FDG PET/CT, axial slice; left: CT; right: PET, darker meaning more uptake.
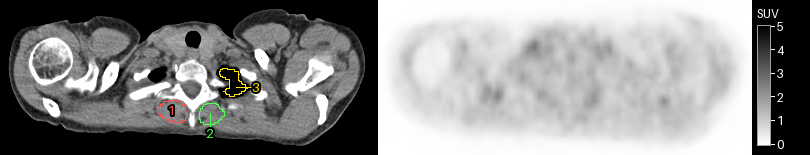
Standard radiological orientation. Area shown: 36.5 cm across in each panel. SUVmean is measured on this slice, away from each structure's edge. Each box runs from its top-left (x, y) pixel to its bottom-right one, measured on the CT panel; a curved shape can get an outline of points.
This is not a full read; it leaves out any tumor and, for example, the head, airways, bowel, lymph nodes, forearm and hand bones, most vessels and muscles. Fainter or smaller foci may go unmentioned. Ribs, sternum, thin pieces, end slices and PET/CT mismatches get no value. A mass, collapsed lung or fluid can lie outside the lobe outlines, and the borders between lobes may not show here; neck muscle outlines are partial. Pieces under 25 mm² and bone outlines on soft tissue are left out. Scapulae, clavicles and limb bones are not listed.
Lower neck and top of the chest.
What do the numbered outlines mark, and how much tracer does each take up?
1: right deep back muscles, SUVmean 1.2
2: left deep back muscles, SUVmean 1.3
3: left upper lobe
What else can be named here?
Right upper lobe: (149, 71) to (161, 80)
Vertebrae (parts of two levels): (175, 60) to (206, 81) and outline (201, 82) (210, 90) (217, 91) (219, 96) (206, 99) (195, 107) (187, 105) (179, 98) (158, 99) (158, 94) (177, 85) (187, 99) (194, 100) (203, 87) and (189, 116) to (194, 125); SUVmean 1.3
Right ribs: (134, 71) to (150, 79) and (131, 81) to (172, 99)
Left ribs: (240, 69) to (254, 80) and (209, 79) to (222, 85) and (251, 89) to (265, 99)